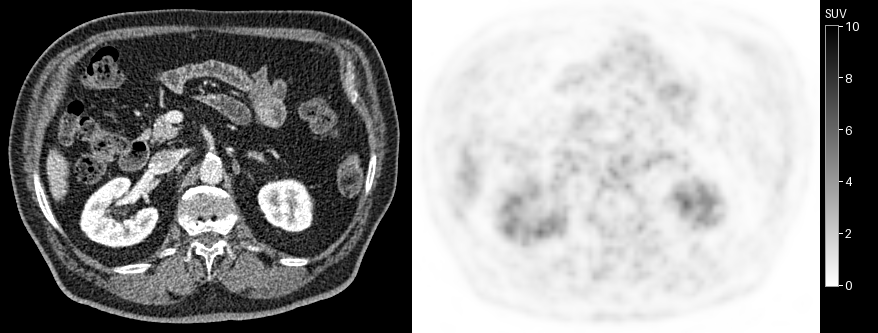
18F-FDG PET/CT, axial slice; left: CT; right: PET, darker meaning more uptake.
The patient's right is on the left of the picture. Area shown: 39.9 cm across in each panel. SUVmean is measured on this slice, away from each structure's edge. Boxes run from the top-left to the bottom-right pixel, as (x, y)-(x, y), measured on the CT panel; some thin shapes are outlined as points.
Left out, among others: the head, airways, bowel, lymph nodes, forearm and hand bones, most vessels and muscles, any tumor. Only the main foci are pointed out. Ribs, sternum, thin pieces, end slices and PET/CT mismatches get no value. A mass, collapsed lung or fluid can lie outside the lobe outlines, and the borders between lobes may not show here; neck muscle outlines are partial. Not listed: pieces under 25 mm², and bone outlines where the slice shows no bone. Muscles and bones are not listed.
Abdomen.
Left adrenal at (248, 151)-(262, 161). Left kidney, (257, 179)-(312, 230), mean SUV 3.2. The right kidney is at (80, 178)-(158, 246), mean SUV 3.1. Liver (46, 150)-(67, 200): mean SUV 2.4. Pancreas (145, 116)-(178, 141): mean SUV 1.6. Aorta, (199, 156)-(222, 183), mean SUV 2.2. The IVC is at (150, 150)-(178, 173), mean SUV 1.9.
On PET there is increased uptake at (269, 198)-(278, 209), in or next to the left kidney (SUV up to 5.7 here). On PET there is increased uptake at (125, 229)-(131, 235), in or next to the right kidney (SUV up to 5.3 here).